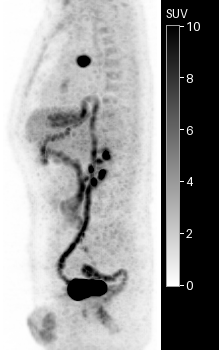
FDG PET of the trunk, maximum intensity projection, lateral view, front of the body on the left, shoulders to thighs, in inverted gray scale.
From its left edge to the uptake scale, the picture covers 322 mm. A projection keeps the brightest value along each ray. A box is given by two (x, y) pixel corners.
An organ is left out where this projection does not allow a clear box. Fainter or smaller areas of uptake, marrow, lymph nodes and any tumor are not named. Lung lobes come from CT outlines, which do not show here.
| Structure | Location | Uptake |
|---|---|---|
| urinary bladder | (60, 262)-(120, 303) | peak above SUV 10, the top of the scale |
| kidney region | (71, 140)-(118, 203) | peak above SUV 10, the top of the scale |
A focus of increased uptake lies at the level of the chest, at (74, 53)-(91, 68); peak above SUV 10, the top of the scale. A focus of increased uptake lies at the level of the lower chest or upper abdomen, at (79, 96)-(91, 118); peak above SUV 10, the top of the scale. Increased uptake at the level of the abdomen covers (45, 146)-(83, 180) (peak SUV 8.5 in this picture). A focus of increased uptake lies at the level of the region below the hip bones, at (39, 329)-(52, 341); peak SUV 5.5 in this picture.
Further increased uptake at (91, 302)-(110, 324) and (43, 313)-(54, 330) (brightest of these: peak SUV 7.5 in this picture) lies outside the named organs, though on this projection it may overlap them. There is also increased uptake at (55, 182)-(92, 279), (88, 98)-(99, 161), (39, 144)-(48, 165) and (114, 268)-(127, 280) on this projection (brightest of these: peak above SUV 10, the top of the scale).